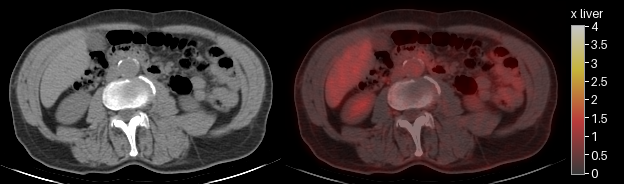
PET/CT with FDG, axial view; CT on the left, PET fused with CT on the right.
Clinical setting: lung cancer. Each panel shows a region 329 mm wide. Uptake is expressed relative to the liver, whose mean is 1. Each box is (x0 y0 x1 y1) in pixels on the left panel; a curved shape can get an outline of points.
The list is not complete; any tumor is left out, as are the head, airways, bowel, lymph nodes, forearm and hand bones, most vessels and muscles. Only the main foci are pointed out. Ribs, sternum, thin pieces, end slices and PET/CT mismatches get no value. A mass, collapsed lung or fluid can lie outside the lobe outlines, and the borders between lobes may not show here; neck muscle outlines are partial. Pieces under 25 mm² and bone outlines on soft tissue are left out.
Abdomen.
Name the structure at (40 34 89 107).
Liver, here 0.9 times the whole liver's mean.
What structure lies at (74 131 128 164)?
Right deep back muscles, mean uptake 0.3 times the liver's.
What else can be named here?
Inferior vena cava: (106 67 119 79)
Aorta: (118 58 139 75); mean uptake 0.8 times the liver's
Gallbladder: (86 31 106 48)
Left psoas: (154 84 175 114); mean uptake 0.3 times the liver's
Left deep back muscles: (138 123 187 162); mean uptake 0.2 times the liver's
Vertebrae (parts of two levels): (103 82 144 109) and (140 113 148 127) and outline 134,117 138,117 141,124 139,123 134,128 133,139 136,154 132,155 130,154 132,148 128,136 121,127 115,125 114,121 121,121 127,125
Right psoas: (87 91 103 124); mean uptake 0.2 times the liver's
Right kidney: (56 94 89 123); mean uptake 0.9 times the liver's
Left kidney: (180 97 198 111)